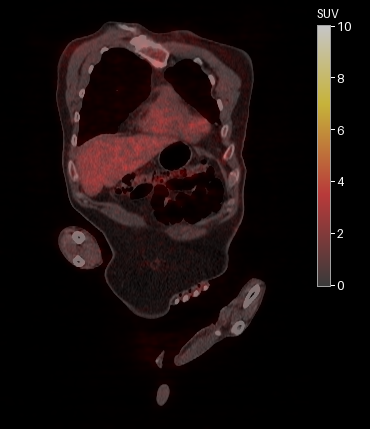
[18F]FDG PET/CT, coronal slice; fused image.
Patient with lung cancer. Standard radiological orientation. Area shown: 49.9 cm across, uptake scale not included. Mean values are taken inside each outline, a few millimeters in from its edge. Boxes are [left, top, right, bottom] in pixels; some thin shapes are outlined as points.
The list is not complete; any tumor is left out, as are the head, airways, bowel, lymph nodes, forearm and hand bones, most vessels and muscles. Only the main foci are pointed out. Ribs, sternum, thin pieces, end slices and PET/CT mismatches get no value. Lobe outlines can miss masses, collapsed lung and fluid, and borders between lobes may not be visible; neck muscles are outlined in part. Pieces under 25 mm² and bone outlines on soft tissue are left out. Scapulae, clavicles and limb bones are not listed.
The plane lies in the front part of the trunk.
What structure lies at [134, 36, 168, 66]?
Sternum.
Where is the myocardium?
At [194, 116, 209, 132].
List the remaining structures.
Liver: [75, 135, 175, 196]; SUVmean 2.1
Stomach: [157, 141, 192, 169]; SUVmean 0.1, well below the liver
Left upper lobe: [165, 60, 219, 123]; SUVmean 0.3, well below the liver
Right middle lobe: [77, 92, 146, 143]; SUVmean 0.5, well below the liver
Right upper lobe: [84, 49, 149, 95]; SUVmean 0.4, well below the liver
Left ribs: [195, 58, 201, 63] and [209, 75, 213, 83] and [218, 99, 221, 110] and [221, 126, 227, 136] and [224, 144, 234, 156] and [235, 170, 238, 179]
Right ribs: [100, 47, 107, 53] and [88, 66, 92, 72] and [79, 90, 83, 96] and [74, 112, 78, 121] and [71, 135, 76, 145] and [68, 161, 76, 179]
Right ventricle: [141, 86, 198, 140]; SUVmean 1.6, below the liver